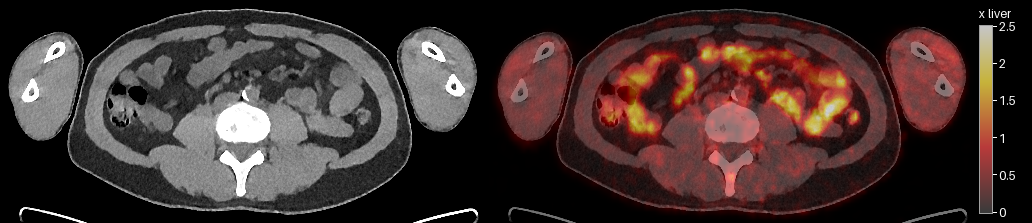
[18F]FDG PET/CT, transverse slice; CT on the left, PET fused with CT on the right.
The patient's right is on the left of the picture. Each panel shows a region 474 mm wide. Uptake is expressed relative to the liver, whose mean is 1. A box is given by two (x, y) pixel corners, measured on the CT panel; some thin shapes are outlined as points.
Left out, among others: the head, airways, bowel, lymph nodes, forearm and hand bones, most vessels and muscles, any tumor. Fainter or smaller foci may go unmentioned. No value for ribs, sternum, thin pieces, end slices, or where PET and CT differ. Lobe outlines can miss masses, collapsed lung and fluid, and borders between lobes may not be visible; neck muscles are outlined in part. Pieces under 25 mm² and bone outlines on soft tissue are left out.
Abdomen.
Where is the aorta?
At (243, 85)-(258, 101).
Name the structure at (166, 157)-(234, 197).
Right deep back muscles, mean uptake 0.3 times the liver's.
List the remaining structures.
Left psoas: (269, 104)-(305, 142); mean uptake 0.3 times the liver's
Vertebra: (223, 105)-(269, 142) and outline (224, 152) (228, 152) (238, 163) (245, 163) (256, 152) (263, 156) (262, 164) (253, 165) (246, 174) (243, 194) (236, 194) (236, 176) (232, 168) (218, 161); mean uptake 0.6 times the liver's
Right psoas: (177, 106)-(213, 145); mean uptake 0.3 times the liver's
Left deep back muscles: (249, 154)-(319, 199); mean uptake 0.3 times the liver's
There is increased uptake outside the named organs at (335, 101)-(350, 117), (326, 116)-(331, 121) and (323, 126)-(328, 130) (brightest of these: peak over 2.5 x liver, where the scale ends).